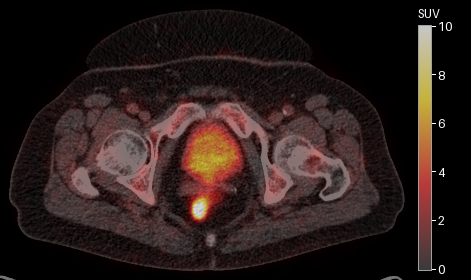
18F-FDG PET/CT, axial view; PET fused with CT.
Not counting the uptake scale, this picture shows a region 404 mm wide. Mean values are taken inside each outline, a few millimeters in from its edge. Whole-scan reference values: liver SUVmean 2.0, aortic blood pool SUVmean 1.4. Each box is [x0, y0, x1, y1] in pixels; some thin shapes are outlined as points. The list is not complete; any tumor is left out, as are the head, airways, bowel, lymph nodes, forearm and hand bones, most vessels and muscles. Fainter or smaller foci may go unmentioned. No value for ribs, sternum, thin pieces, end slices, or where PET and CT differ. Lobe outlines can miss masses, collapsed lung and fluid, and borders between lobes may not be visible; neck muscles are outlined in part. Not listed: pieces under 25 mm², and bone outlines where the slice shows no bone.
The slice passes through the pelvis.
Structures:
Urinary bladder: [182, 120, 241, 177]; peak SUV 7.3 in this picture
Left femoral artery: [282, 105, 294, 115]
Right femoral artery: [127, 104, 138, 113]
Left femoral vein: [268, 111, 283, 123]
Right femoral vein: [139, 110, 149, 120]
Left gluteus maximus: outline 359,185 369,187 372,201 368,209 355,217 244,249 228,246 233,233 262,216 332,204 346,198; SUVmean 0.4
Right gluteus maximus: outline 55,188 61,188 81,201 137,211 157,219 180,233 187,241 187,249 180,254 168,252 115,230 56,214 48,203; SUVmean 0.5
Right gluteus medius: [55, 150, 74, 186]; SUVmean 0.8
Left iliopsoas: [289, 116, 324, 146]; SUVmean 0.7
Right iliopsoas: [101, 108, 132, 124]; SUVmean 0.7
Left acetabulum, ischium and pubic bone: outline 221,104 237,104 266,134 267,160 288,171 292,179 291,186 280,200 274,203 264,201 265,176 258,134 252,132 247,137 239,137 223,120 213,117 212,111; SUVmean 1.6
Right acetabulum, ischium and pubic bone: outline 182,104 200,105 203,117 193,120 178,137 161,139 152,174 154,203 147,203 119,183 118,176 135,170 144,161 145,154 148,158 152,147 145,138 145,131 169,118; SUVmean 1.5
Coccyx or lowest sacrum: [207, 235, 214, 246]
Left femur: [274, 134, 350, 199]; SUVmean 0.7
Right femur: [72, 129, 147, 195]; SUVmean 0.6
Further areas of uptake in the abdomen or pelvis: [192, 194, 211, 219]; peak above SUV 10, the top of the scale.